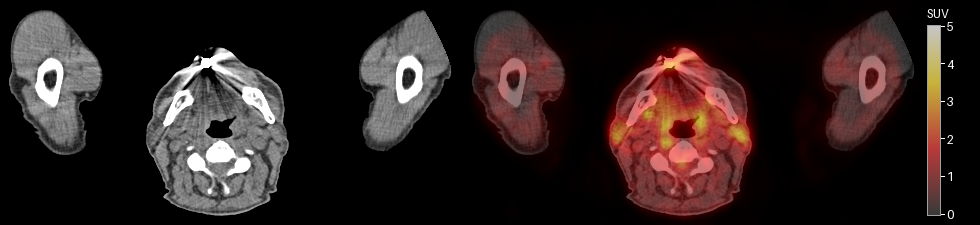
[18F]FDG PET/CT, axial slice; left: CT; right: fused PET/CT.
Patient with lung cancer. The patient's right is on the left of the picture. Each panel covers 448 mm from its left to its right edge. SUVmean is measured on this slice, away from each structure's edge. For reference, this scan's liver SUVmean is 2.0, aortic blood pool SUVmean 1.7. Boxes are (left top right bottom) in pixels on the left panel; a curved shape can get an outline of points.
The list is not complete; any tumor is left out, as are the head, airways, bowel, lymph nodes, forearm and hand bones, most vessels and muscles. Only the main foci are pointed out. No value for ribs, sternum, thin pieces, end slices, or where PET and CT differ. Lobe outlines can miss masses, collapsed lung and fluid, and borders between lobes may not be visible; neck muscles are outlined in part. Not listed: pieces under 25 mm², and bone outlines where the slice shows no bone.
Level of the middle cervical spine.
Structures:
Left humerus: (396 55 421 103); SUVmean 0.9
Right humerus: (36 57 62 106); SUVmean 0.7
Cervical vertebrae (parts of two levels): (207 141 233 162) and (245 149 252 154) and (188 153 204 166) and (236 158 249 163) and (191 161 206 171) and (228 163 249 174) and (222 181 229 192); SUVmean 1.5
Focal uptake at the level of the middle of the neck, left of the midline, in front of the spine, at (232 111 242 130): peak SUV 3.6 in this picture. There is a focus of increased uptake at the level of the middle of the neck, right of the midline, in front of the spine (peak SUV 3.5 in this picture), at (181 109 189 118). Focal uptake at the level of the middle of the neck, far left of the midline, at (268 128 283 141): peak SUV 3.4 in this picture. A focus of increased uptake lies at the level of the middle of the neck, right of the midline, next to the spine, at (198 136 209 146); peak SUV 3.4 in this picture. A focus of increased uptake lies at the level of the middle of the neck, right of the midline, in front of the spine, at (198 112 210 132); peak SUV 3.3 in this picture. A focus of increased uptake lies at the level of the middle of the neck, far right of the midline, at (150 130 157 140); peak SUV 3.0 in this picture.